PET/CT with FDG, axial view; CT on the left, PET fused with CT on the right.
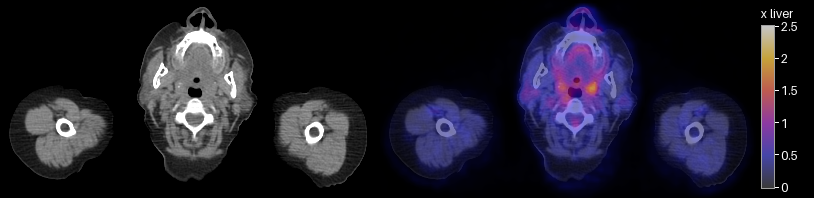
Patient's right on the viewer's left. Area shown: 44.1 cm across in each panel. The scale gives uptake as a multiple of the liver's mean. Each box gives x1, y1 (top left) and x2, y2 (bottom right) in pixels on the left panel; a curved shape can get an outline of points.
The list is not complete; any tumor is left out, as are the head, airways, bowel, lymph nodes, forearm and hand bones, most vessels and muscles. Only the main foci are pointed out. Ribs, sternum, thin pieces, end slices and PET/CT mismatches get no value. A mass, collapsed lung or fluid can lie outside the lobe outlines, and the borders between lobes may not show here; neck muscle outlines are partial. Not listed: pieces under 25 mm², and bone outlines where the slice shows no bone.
Level of the upper cervical spine.
[{"structure": "left humerus", "location": "x1=305 y1=121 x2=323 y2=143", "uptake": "about 0.3 x liver"}, {"structure": "right humerus", "location": "x1=56 y1=118 x2=74 y2=136", "uptake": "about 0.3 x liver"}, {"structure": "cervical vertebrae (parts of two levels)", "location": "x1=188 y1=98 x2=201 y2=111 and outline 186,108 191,111 184,115 184,119 193,127 198,126 204,120 204,115 198,111 201,108 206,114 212,116 212,122 204,124 195,133 194,139 192,131 182,122 176,121 176,115 182,113"}]
There is a focus of increased uptake at the level of the upper neck, left of the midline, in front of the spine (up to 1.8 x liver), at x1=207 y1=82 x2=216 y2=92.